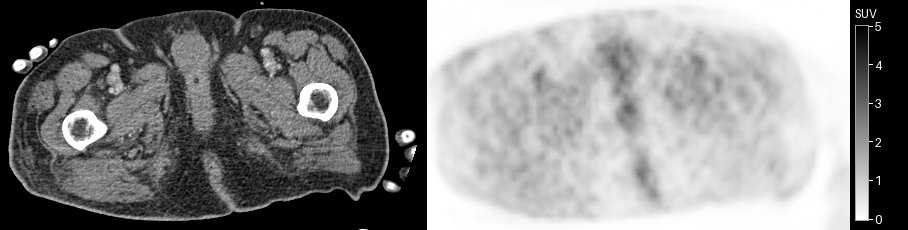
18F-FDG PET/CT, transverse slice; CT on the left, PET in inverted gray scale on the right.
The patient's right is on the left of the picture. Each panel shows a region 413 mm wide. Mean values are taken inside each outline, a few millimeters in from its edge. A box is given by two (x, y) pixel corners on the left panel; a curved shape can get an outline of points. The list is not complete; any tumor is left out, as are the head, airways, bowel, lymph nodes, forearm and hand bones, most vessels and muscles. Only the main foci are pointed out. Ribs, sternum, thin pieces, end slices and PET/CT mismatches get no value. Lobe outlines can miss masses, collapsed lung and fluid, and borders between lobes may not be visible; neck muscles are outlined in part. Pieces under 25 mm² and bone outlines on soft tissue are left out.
Level of the upper thighs, below the pelvic bones.
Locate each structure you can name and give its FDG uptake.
[{"structure": "left gluteus maximus", "location": "(299, 127)-(354, 169)", "uptake": "SUVmean 0.9"}, {"structure": "right gluteus maximus", "location": "(58, 159)-(147, 200)", "uptake": "SUVmean 1.3"}, {"structure": "left femur", "location": "(298, 83)-(337, 120)", "uptake": "SUVmean 1.2"}, {"structure": "right femur", "location": "(62, 109)-(105, 149)", "uptake": "SUVmean 1.4"}]